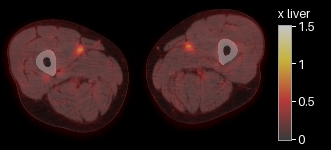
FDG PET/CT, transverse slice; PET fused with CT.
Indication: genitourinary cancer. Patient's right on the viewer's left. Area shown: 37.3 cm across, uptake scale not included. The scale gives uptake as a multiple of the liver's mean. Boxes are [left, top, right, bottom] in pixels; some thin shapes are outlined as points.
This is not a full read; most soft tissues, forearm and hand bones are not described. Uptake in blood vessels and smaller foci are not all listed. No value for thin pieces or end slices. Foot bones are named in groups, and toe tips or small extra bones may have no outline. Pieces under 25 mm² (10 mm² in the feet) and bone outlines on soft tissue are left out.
Thigh level.
On this slice:
- Left femur: [218, 38, 237, 64]; mean uptake 0.1 times the liver's
- Right femur: [36, 49, 55, 75]; mean uptake 0.1 times the liver's